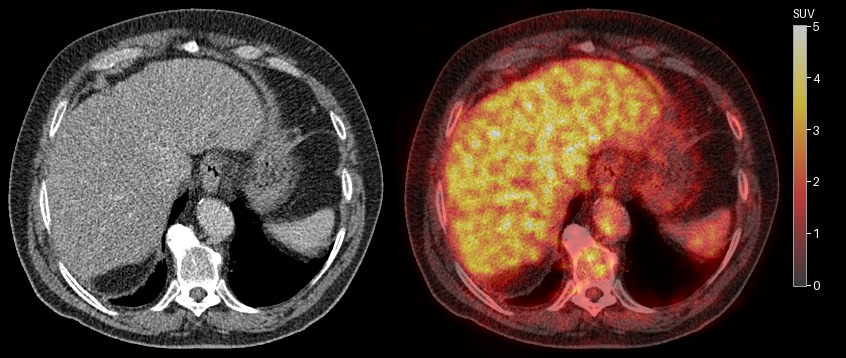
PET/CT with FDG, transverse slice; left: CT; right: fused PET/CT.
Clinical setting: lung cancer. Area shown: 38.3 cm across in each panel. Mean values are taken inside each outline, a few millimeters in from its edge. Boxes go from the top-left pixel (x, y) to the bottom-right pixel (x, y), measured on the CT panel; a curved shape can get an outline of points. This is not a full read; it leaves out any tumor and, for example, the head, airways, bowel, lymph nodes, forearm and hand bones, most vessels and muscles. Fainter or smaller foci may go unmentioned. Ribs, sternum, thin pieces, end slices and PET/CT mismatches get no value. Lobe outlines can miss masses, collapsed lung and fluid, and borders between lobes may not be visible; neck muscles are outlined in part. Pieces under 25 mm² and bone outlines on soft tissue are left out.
Level of the lung bases and upper abdomen.
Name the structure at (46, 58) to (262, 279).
Liver, SUVmean 3.1.
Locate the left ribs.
At (331, 112) to (345, 139) and (342, 171) to (350, 200) and (313, 229) to (344, 284) and outline (221, 281) (234, 300) (255, 311) (241, 311) (229, 306) (218, 293) (218, 286).
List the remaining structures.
Right deep back muscles: (139, 308) to (191, 330); SUVmean 0.9
Spleen: (263, 209) to (333, 253); SUVmean 1.7
Inferior vena cava: (168, 169) to (187, 185); SUVmean 2.8
Right lower lobe: outline (160, 263) (165, 265) (165, 279) (153, 299) (139, 305) (115, 304) (119, 298) (144, 288) and (171, 194) to (187, 222)
Left lower lobe: (229, 200) to (327, 307); SUVmean 0.2
Left deep back muscles: (205, 309) to (256, 331); SUVmean 1.0
Aorta: (197, 198) to (235, 239); SUVmean 2.2
Right ribs: (49, 101) to (65, 136) and (40, 184) to (50, 231) and outline (60, 266) (103, 308) (118, 314) (105, 313) (80, 296) (63, 276) and (152, 282) to (178, 309)
Stomach: (242, 141) to (296, 213); SUVmean 1.3
Vertebrae (parts of two levels): (168, 224) to (219, 300) and (177, 298) to (219, 314); SUVmean 2.4